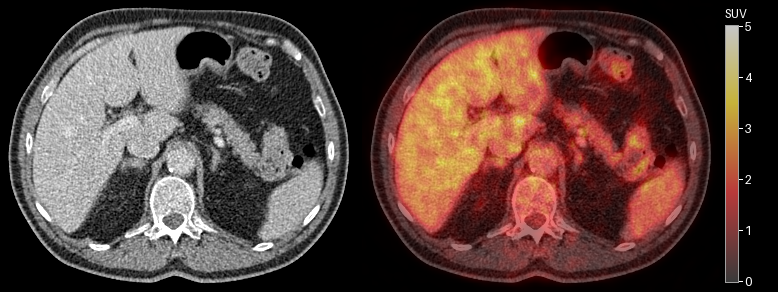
PET/CT with FDG, transverse slice; CT on the left, PET fused with CT on the right.
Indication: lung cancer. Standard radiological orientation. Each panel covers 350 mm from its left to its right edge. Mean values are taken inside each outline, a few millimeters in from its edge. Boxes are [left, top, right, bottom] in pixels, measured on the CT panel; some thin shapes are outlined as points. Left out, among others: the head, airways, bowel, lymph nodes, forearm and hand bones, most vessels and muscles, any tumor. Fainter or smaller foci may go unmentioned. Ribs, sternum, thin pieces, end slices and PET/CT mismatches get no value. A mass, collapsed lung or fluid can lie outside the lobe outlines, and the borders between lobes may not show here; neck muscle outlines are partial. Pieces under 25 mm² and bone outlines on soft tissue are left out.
Abdomen.
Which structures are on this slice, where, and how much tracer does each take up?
[{"structure": "left adrenal gland", "location": "[209, 145, 221, 170]"}, {"structure": "right adrenal gland", "location": "[120, 158, 145, 169]"}, {"structure": "liver", "location": "[32, 27, 192, 232]", "uptake": "SUVmean 2.6"}, {"structure": "pancreas", "location": "outline 197,104 215,104 232,116 255,145 262,158 261,169 245,164 226,140 219,124 205,123 201,115 196,115", "uptake": "SUVmean 1.9, below the liver"}, {"structure": "spleen", "location": "[259, 161, 321, 240]", "uptake": "SUVmean 2.1, below the liver"}, {"structure": "stomach", "location": "[174, 30, 233, 75]", "uptake": "SUVmean 0.4, well below the liver"}, {"structure": "aorta", "location": "[166, 148, 195, 175]", "uptake": "SUVmean 2.0, below the liver"}, {"structure": "inferior vena cava", "location": "[128, 134, 159, 157]", "uptake": "SUVmean 2.4, similar to the liver"}, {"structure": "portal and splenic vein", "location": "[103, 113, 139, 137] and [214, 136, 224, 146]"}, {"structure": "left deep back muscles", "location": "[182, 236, 252, 267]", "uptake": "SUVmean 0.6"}, {"structure": "right deep back muscles", "location": "[105, 239, 170, 266]", "uptake": "SUVmean 0.7"}, {"structure": "vertebra", "location": "[145, 176, 201, 243]", "uptake": "SUVmean 2.0"}, {"structure": "right ribs", "location": "[42, 90, 48, 100] and [26, 133, 31, 150] and [36, 202, 48, 220] and [89, 244, 107, 249]"}, {"structure": "left ribs", "location": "[314, 98, 324, 115] and [328, 142, 333, 158] and [305, 205, 319, 223] and [197, 219, 216, 232] and [254, 242, 272, 249]"}]